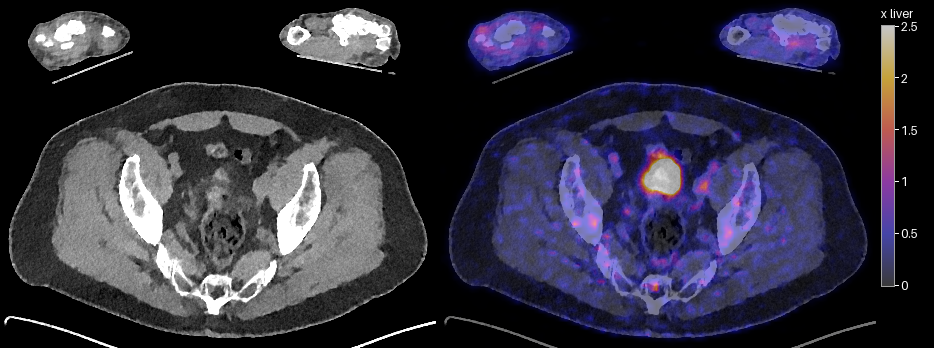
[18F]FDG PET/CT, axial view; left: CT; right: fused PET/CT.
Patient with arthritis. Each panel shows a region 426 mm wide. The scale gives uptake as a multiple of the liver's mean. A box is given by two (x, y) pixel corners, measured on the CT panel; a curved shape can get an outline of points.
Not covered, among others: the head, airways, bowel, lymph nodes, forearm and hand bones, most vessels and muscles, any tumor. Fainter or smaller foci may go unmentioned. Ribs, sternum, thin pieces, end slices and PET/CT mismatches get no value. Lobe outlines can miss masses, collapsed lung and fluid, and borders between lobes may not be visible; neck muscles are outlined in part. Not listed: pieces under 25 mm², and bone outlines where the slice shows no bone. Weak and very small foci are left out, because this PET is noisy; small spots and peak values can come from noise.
Pelvis.
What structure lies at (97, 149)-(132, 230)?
Right gluteus minimus, mean uptake 0.2 times the liver's.
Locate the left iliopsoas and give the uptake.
At (268, 143)-(321, 205); mean uptake 0.3 times the liver's.
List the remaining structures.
Left external iliac artery: (262, 168)-(272, 179)
Right external iliac artery: (168, 154)-(178, 164)
Left gluteus maximus: outline (373, 238) (379, 254) (372, 267) (323, 290) (305, 294) (276, 310) (261, 314) (254, 311) (254, 302) (260, 295) (286, 282) (296, 272) (329, 262); mean uptake 0.2 times the liver's
Right ilium: (119, 154)-(171, 273); mean uptake 0.5 times the liver's
Right external iliac vein: (171, 163)-(181, 177)
Right gluteus maximus: outline (63, 223) (82, 237) (166, 282) (178, 297) (178, 308) (167, 310) (151, 304) (71, 264) (56, 245) (56, 232); mean uptake 0.2 times the liver's
Left external iliac vein: (253, 177)-(267, 199)
Left gluteus minimus: (310, 160)-(343, 239); mean uptake 0.3 times the liver's
Left ilium: (278, 164)-(320, 253) and (264, 260)-(276, 284); mean uptake 0.6 times the liver's
Sacrum: outline (174, 263) (194, 286) (206, 277) (220, 276) (227, 277) (230, 288) (239, 291) (260, 273) (263, 284) (253, 298) (248, 301) (229, 299) (220, 306) (217, 315) (212, 315) (199, 296) (180, 295) (175, 290) (171, 281); mean uptake 0.4 times the liver's
Left gluteus medius: (294, 157)-(378, 264); mean uptake 0.3 times the liver's
Right iliopsoas: (123, 137)-(170, 199); mean uptake 0.2 times the liver's
Right gluteus medius: outline (77, 149) (92, 152) (93, 191) (113, 233) (117, 238) (132, 243) (141, 254) (123, 250) (109, 240) (88, 239) (65, 224) (66, 175) (71, 154); mean uptake 0.3 times the liver's
There is also increased uptake at (203, 158)-(240, 194) (peak above 2.5 times the liver's mean, the top of the scale).